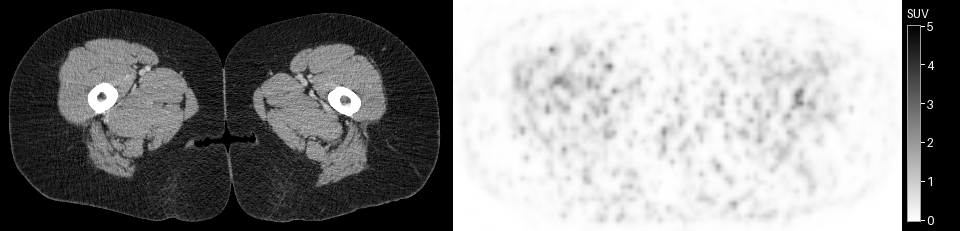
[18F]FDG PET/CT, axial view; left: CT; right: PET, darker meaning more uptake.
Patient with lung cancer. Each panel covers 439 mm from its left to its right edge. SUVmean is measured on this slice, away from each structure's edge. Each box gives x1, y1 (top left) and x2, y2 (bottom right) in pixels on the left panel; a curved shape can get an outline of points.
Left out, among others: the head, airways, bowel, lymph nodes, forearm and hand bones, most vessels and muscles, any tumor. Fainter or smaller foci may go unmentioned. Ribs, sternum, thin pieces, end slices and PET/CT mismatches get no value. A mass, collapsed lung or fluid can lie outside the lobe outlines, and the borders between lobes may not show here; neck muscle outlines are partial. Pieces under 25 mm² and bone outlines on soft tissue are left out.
Upper thighs.
[{"structure": "left gluteus maximus", "location": "x1=326 y1=131 x2=364 y2=178"}, {"structure": "right gluteus maximus", "location": "x1=91 y1=136 x2=128 y2=172"}, {"structure": "left femur", "location": "x1=328 y1=87 x2=360 y2=115"}, {"structure": "right femur", "location": "x1=88 y1=83 x2=117 y2=112"}]